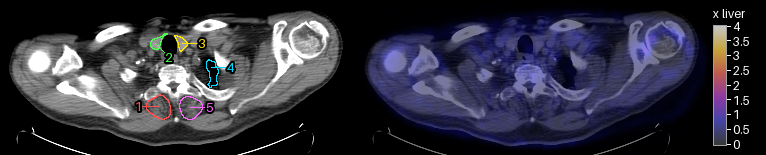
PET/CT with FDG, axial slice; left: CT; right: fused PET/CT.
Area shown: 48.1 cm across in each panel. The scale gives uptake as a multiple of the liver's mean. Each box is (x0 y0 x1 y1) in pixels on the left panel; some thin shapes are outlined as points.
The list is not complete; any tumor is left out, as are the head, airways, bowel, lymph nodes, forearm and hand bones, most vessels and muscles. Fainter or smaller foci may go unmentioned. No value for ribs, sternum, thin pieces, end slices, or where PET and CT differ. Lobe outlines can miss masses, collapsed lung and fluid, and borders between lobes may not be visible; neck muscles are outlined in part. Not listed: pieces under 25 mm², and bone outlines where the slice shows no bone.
Level of the thoracic inlet.
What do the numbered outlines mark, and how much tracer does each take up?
1: right deep back muscles, mean uptake 0.3 times the liver's
2: right thyroid lobe
3: left thyroid lobe
4: left upper lobe
5: left deep back muscles, mean uptake 0.3 times the liver's
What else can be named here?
Left clavicle: (195 20 224 30)
Right clavicle: (97 26 128 40)
Left humerus: (288 21 328 58); mean uptake 0.4 times the liver's
Right humerus: (27 47 51 74)
Left scapula: outline 280,21 286,23 285,37 302,62 288,73 281,75 259,98 242,104 233,113 231,111 237,103 259,94 276,75 277,60 273,52 273,36 275,25; mean uptake 0.5 times the liver's
Right scapula: outline 65,45 80,59 83,74 95,81 94,92 126,110 125,116 121,117 110,112 99,113 80,97 64,93 47,81 44,72 51,63 53,51 60,50; mean uptake 0.4 times the liver's
Vertebrae (parts of two levels): (159 64 186 82) and (177 78 200 97) and (144 83 169 100) and (162 90 180 97); mean uptake 0.6 times the liver's
Right rib: (120 69 137 81)
Left ribs: (215 53 230 69) and (194 80 233 100)